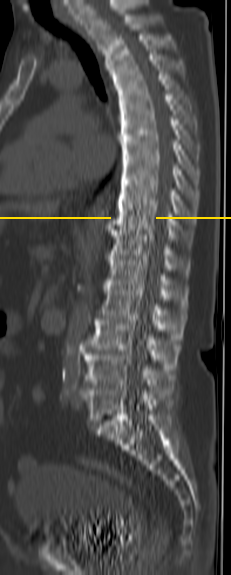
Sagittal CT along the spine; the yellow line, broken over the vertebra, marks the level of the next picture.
The line crosses the T11 vertebral body.
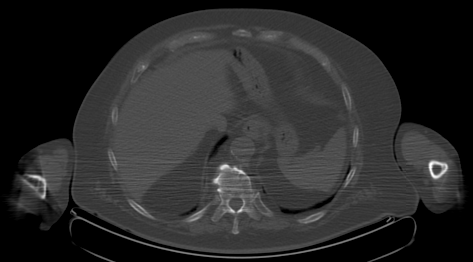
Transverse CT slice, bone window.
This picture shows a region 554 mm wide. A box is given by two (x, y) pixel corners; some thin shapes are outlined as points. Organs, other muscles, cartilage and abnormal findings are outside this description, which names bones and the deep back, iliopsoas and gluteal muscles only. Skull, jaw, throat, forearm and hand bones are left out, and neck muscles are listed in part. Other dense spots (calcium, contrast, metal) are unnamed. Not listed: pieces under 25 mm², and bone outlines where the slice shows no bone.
| Structure | Location |
|---|---|
| part of T10 | (232, 219)-(237, 233) |
| T11 vertebra | (212, 165)-(258, 221) |
| left 7th rib | (342, 87)-(350, 110) |
| left 8th rib | (353, 128)-(357, 146) |
| left 9th rib | (344, 169)-(354, 187) |
| left 10th rib | (298, 212)-(324, 223) |
| left 11th rib | (255, 194)-(272, 215) |
| right 7th rib | (131, 76)-(138, 82) |
| right 8th rib | (112, 108)-(117, 124) |
| right 9th rib | (108, 150)-(116, 169) |
| right 10th rib | (128, 200)-(154, 219) |
| right 11th rib | (186, 209)-(204, 221) |
| sternum | (241, 31)-(246, 35) |
| left humerus | (428, 159)-(447, 179) |
| right humerus | (21, 174)-(46, 198) |
| left deep back muscles | (240, 217)-(284, 232) |
| right deep back muscles | (190, 218)-(231, 232) |